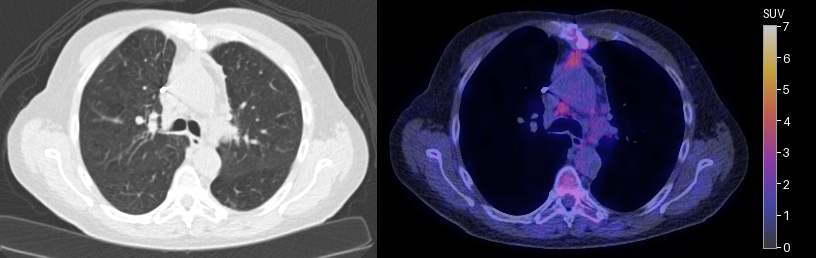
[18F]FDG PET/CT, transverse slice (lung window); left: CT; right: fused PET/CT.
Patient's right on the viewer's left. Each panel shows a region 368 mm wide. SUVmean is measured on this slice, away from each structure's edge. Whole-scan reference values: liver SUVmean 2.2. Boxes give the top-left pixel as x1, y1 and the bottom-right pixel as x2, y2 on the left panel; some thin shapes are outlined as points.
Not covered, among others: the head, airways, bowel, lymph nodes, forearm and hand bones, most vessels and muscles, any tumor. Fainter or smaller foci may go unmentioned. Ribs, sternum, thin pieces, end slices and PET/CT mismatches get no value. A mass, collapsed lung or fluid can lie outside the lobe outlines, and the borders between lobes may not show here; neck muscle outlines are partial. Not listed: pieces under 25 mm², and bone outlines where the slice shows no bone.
Chest.
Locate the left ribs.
At x1=285 y1=68 x2=301 y2=88 and x1=302 y1=103 x2=310 y2=124 and x1=297 y1=140 x2=307 y2=162 and x1=259 y1=185 x2=290 y2=214 and x1=201 y1=190 x2=227 y2=217.
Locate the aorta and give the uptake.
At x1=176 y1=65 x2=213 y2=110 and x1=194 y1=146 x2=219 y2=176; SUVmean about 1.5, below the liver.
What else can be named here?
Right scapula: x1=45 y1=149 x2=93 y2=205
Left lower lobe: x1=211 y1=165 x2=292 y2=210; SUVmean about 0.3, well below the liver
Right lower lobe: x1=94 y1=135 x2=188 y2=214; SUVmean about 0.3, well below the liver
Left upper lobe: x1=211 y1=41 x2=302 y2=174; SUVmean about 0.3, well below the liver
Vertebrae (parts of two levels): x1=172 y1=166 x2=202 y2=196 and outline 196,197 203,206 218,215 218,221 212,221 199,213 186,213 191,210 and x1=156 y1=198 x2=184 y2=222 and x1=183 y1=214 x2=191 y2=225; SUVmean about 2.3
Right upper lobe: x1=79 y1=29 x2=182 y2=179; SUVmean about 0.3, well below the liver
Left scapula: x1=279 y1=159 x2=331 y2=212
Right deep back muscles: x1=156 y1=217 x2=184 y2=234; SUVmean about 1.4
Left deep back muscles: x1=192 y1=217 x2=219 y2=233; SUVmean about 1.4
Right ribs: x1=79 y1=61 x2=98 y2=90 and x1=71 y1=117 x2=78 y2=144 and x1=79 y1=168 x2=91 y2=190 and outline 170,191 174,196 172,202 150,222 120,221 103,207 107,206 128,215 144,215 160,206
Focal uptake in the chest, near the midline, next to the aorta, at x1=187 y1=52 x2=197 y2=61: peak SUV 3.6 in this picture. There is a focus of increased uptake in the chest, near the midline, next to the aorta (peak SUV 3.2 in this picture), at x1=178 y1=104 x2=184 y2=111.